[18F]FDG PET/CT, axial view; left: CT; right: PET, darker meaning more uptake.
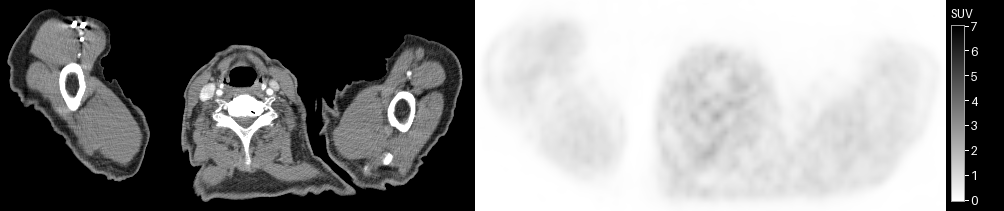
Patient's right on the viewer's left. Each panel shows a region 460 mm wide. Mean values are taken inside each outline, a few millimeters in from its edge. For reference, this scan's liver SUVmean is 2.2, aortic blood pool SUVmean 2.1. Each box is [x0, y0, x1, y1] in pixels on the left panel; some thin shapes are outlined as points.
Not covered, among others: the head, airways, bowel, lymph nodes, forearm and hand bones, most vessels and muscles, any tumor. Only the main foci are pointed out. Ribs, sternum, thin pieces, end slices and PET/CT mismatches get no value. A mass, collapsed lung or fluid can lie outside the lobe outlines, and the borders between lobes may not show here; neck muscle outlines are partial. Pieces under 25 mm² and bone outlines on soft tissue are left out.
Level of the lower cervical spine.
Left deep back muscles (part) [255, 143, 273, 164]: SUVmean 0.9. The right deep back muscles (part) are at [211, 140, 234, 165], SUVmean 1.4. The left humerus is at [388, 91, 414, 132], SUVmean 0.6. Right humerus [59, 62, 84, 110]: SUVmean 0.5. Left scapula: [383, 155, 391, 164]. The cervical vertebrae (parts of two levels) are at [217, 95, 274, 114] and outline 218,108 221,108 220,114 230,117 245,129 254,124 260,116 257,112 262,109 260,115 267,114 270,108 277,116 251,134 246,150 242,138 233,128 218,125 212,117, SUVmean 1.3.